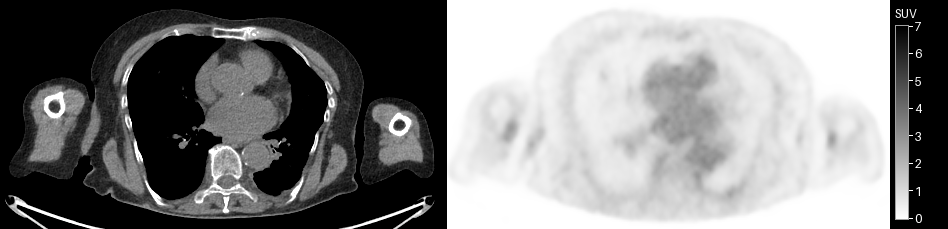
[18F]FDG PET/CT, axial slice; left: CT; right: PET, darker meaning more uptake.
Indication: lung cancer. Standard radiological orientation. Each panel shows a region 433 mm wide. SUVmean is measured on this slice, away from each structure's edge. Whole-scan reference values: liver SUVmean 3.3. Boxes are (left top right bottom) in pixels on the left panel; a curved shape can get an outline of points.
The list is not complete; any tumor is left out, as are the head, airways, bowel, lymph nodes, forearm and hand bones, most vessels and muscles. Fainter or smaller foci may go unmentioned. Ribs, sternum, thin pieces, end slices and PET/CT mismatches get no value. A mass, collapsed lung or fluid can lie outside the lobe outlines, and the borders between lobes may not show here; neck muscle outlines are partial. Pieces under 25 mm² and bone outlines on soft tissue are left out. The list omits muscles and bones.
Chest.
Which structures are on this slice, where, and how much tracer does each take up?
Outlined structures:
- Left lower lobe: (255 124 317 195); SUVmean 1.0, well below the liver
- Right lower lobe: (131 115 220 198); SUVmean 0.9, well below the liver
- Right middle lobe: (128 44 211 121); SUVmean 0.6, well below the liver
- Left upper lobe: (256 41 328 128); SUVmean 0.6, well below the liver
- Right upper lobe: (147 35 223 54)
- Left atrium: (210 97 272 137); SUVmean 2.7, below the liver
- Right atrium: (194 59 213 100); SUVmean 2.4, below the liver
- Right ventricle: (240 50 271 79); SUVmean 2.5, below the liver
- Aorta: (212 62 247 95) and (242 142 272 169); SUVmean 2.8, below the liver